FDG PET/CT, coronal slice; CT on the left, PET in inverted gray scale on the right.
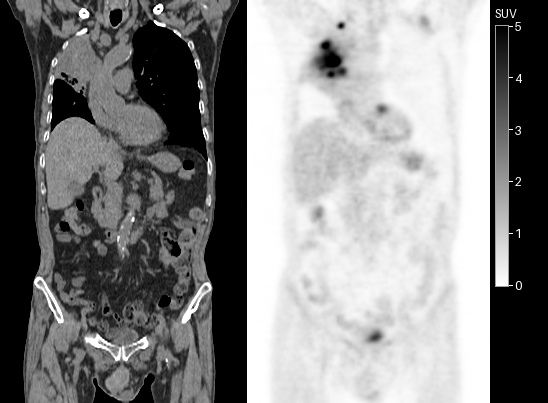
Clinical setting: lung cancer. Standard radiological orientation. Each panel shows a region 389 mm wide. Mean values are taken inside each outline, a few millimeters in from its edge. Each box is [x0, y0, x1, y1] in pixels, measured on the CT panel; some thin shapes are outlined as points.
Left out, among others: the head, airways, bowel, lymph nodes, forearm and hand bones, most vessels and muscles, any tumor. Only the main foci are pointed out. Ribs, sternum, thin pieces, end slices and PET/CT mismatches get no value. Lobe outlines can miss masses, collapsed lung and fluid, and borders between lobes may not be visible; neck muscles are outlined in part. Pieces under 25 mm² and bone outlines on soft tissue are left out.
The plane lies in the middle of the trunk.
| Structure | Location | Uptake |
|---|---|---|
| urinary bladder | [110, 328, 137, 344] | peak SUV 3.9 in this picture |
| gallbladder | [67, 182, 83, 196] | - |
| liver | [45, 118, 124, 209] | SUVmean 1.1 |
| left lower lobe | [165, 120, 205, 156] | SUVmean 0.2 |
| right lower lobe | [51, 116, 63, 128] | - |
| right middle lobe | [53, 96, 92, 123] | SUVmean 0.2 |
| left upper lobe | [133, 22, 199, 130] | SUVmean 0.2 |
| pancreas | [101, 187, 122, 226] and [149, 180, 162, 200] | SUVmean 1.0 |
| stomach | [147, 152, 180, 171] | SUVmean 1.6 |
| left thyroid lobe | [122, 7, 128, 21] | - |
| right thyroid lobe | [103, 2, 109, 27] | - |
| myocardium | outline 130,103 142,103 157,111 164,122 164,132 158,140 150,143 134,143 126,140 121,134 117,120 120,120 127,132 136,139 150,139 158,132 159,126 156,118 149,111 127,108 126,105 | SUVmean 1.2 |
| right atrium | [88, 99, 114, 130] | SUVmean 1.0 |
| left ventricle | [116, 107, 158, 138] | SUVmean 1.1 |
| right ventricle | [113, 122, 122, 136] | - |
| aorta | [93, 47, 130, 113] and outline 132,197 135,197 136,205 133,208 133,220 121,254 117,245 119,231 121,221 131,207 | SUVmean 0.9 |
| left external iliac or femoral artery | [158, 315, 167, 329] | - |
| left femoral artery | [165, 347, 171, 359] | - |
| right iliac artery | [80, 307, 86, 316] | - |
| left external iliac or femoral vein | [156, 324, 164, 357] | - |
| right external iliac or femoral vein | [80, 315, 86, 331] | - |
| inferior vena cava | [107, 139, 118, 147] | - |
| portal and splenic vein | [106, 180, 118, 186] and [147, 178, 152, 185] and [93, 165, 98, 170] | - |
| pulmonary artery | [112, 67, 131, 93] | SUVmean 0.9 |
| left gluteus minimus | [198, 300, 204, 308] | - |
| right gluteus minimus | [40, 294, 47, 318] | - |
| left iliopsoas | [170, 302, 189, 350] | SUVmean 0.6 |
| right iliopsoas | [55, 304, 77, 351] | SUVmean 0.6 |
| left ilium | outline 203,283 209,283 210,290 199,298 195,310 190,313 187,320 183,321 184,313 | SUVmean 0.8 |
| left pubic bone | [121, 337, 146, 361] | SUVmean 1.0 |
| right ilium | outline 36,277 42,277 61,313 61,321 57,321 48,305 45,294 34,284 | SUVmean 0.8 |
| right pubic bone | outline 97,334 104,341 119,347 119,359 115,359 110,351 98,348 87,340 94,339 | SUVmean 1.0 |
| left clavicle | [153, 4, 161, 14] | - |
| right clavicle | [79, 9, 88, 18] | - |
| right ribs | [76, 30, 86, 35] and [62, 41, 67, 48] and [52, 58, 56, 66] and [50, 77, 53, 83] and [48, 96, 51, 104] and [46, 112, 50, 123] and [43, 131, 48, 140] and [40, 156, 44, 166] and [41, 184, 44, 192] | - |
| left ribs | [153, 21, 164, 27] and [173, 30, 180, 36] and [187, 41, 192, 50] and [194, 60, 199, 68] and [198, 81, 202, 89] and [198, 101, 202, 113] and [203, 129, 207, 140] and [207, 159, 210, 175] and [206, 195, 209, 203] | - |
Increased uptake in the chest, right of the midline covers [67, 39, 96, 78] (peak above SUV 5, the top of the scale). There is a focus of increased uptake in the chest, right of the midline (peak above SUV 5, the top of the scale), at [90, 22, 97, 29].